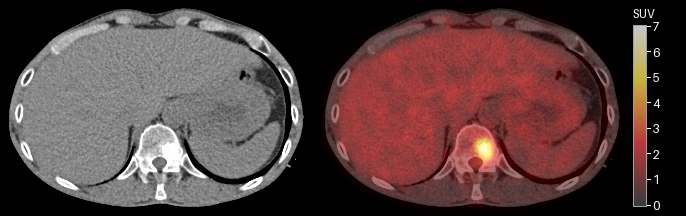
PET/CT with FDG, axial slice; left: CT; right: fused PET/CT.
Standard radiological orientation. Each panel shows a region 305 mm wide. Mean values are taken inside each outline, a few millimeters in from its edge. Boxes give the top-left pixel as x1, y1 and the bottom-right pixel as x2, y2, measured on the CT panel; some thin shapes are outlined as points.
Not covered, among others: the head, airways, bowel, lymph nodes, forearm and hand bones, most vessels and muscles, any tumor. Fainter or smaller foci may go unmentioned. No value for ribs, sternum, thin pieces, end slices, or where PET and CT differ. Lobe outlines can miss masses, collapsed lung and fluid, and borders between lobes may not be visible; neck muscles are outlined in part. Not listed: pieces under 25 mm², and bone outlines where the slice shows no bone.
Lower chest and upper abdomen.
[{"structure": "liver", "location": "x1=23 y1=28 x2=255 y2=181", "uptake": "SUVmean about 1.8"}, {"structure": "left lower lobe", "location": "outline 185,143 197,163 209,173 222,179 242,179 252,176 276,159 262,175 255,178 242,182 219,181 206,175 194,165 189,158 and x1=268 y1=62 x2=290 y2=139"}, {"structure": "spleen", "location": "x1=191 y1=122 x2=278 y2=176", "uptake": "SUVmean about 1.4"}, {"structure": "stomach", "location": "x1=183 y1=74 x2=270 y2=142", "uptake": "SUVmean about 1.6"}, {"structure": "aorta", "location": "x1=162 y1=105 x2=185 y2=125", "uptake": "SUVmean about 1.2"}, {"structure": "left deep back muscles", "location": "x1=166 y1=179 x2=227 y2=202", "uptake": "SUVmean about 0.6"}, {"structure": "right deep back muscles", "location": "x1=100 y1=179 x2=155 y2=201", "uptake": "SUVmean about 0.7"}, {"structure": "vertebrae (parts of two levels)", "location": "x1=135 y1=124 x2=182 y2=181 and x1=155 y1=185 x2=165 y2=198", "uptake": "SUVmean about 1.8 outside the focus"}, {"structure": "right ribs", "location": "x1=22 y1=69 x2=33 y2=85 and x1=16 y1=105 x2=22 y2=122 and x1=22 y1=142 x2=31 y2=159 and x1=118 y1=157 x2=138 y2=178 and x1=57 y1=177 x2=78 y2=189"}, {"structure": "left ribs", "location": "x1=279 y1=69 x2=292 y2=85 and x1=291 y1=106 x2=296 y2=124 and x1=279 y1=140 x2=290 y2=162 and x1=180 y1=154 x2=204 y2=177 and x1=240 y1=177 x2=261 y2=189"}]
Focal uptake in the spine, at x1=160 y1=138 x2=175 y2=159: peak SUV 6.4 in this picture.